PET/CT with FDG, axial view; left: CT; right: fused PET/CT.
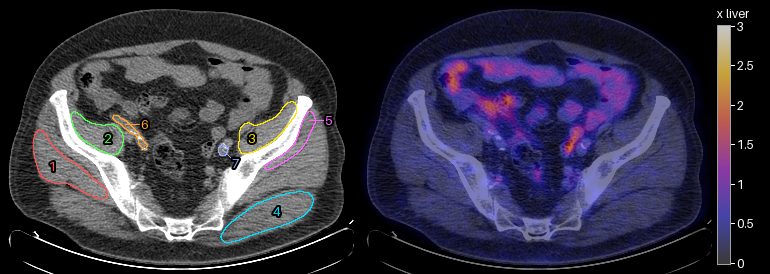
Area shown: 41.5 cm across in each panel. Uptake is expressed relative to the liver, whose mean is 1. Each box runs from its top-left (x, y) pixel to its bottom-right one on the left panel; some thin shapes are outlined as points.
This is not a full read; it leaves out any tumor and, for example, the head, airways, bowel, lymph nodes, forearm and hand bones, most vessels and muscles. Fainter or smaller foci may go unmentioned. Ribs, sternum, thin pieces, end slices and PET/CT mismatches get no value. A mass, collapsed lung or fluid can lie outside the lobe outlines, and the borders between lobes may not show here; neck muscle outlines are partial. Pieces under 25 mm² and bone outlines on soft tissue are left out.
Pelvis.
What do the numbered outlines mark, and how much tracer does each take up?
1: right gluteus medius, mean uptake 0.3 times the liver's
2: right iliopsoas, mean uptake 0.3 times the liver's
3: left iliopsoas, mean uptake 0.3 times the liver's
4: left gluteus maximus, mean uptake 0.3 times the liver's
5: left gluteus minimus, mean uptake 0.2 times the liver's
6: right iliac artery
7: left iliac vein
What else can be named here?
Left iliac artery: (223, 138) to (232, 146)
Right iliac vein: (125, 132) to (132, 141)
Right gluteus maximus: (49, 189) to (135, 238); mean uptake 0.3 times the liver's
Left gluteus medius: (255, 123) to (325, 194); mean uptake 0.3 times the liver's
Right gluteus minimus: outline (49, 110) (55, 117) (61, 138) (93, 165) (94, 172) (53, 145) (47, 128); mean uptake 0.3 times the liver's
Left ilium: outline (300, 96) (307, 97) (311, 105) (303, 116) (294, 141) (282, 154) (263, 164) (238, 198) (225, 209) (224, 184) (230, 169) (239, 158) (271, 144) (284, 132) (297, 110); mean uptake 0.3 times the liver's
Right ilium: outline (62, 90) (65, 91) (71, 125) (78, 137) (120, 161) (135, 201) (132, 215) (128, 216) (120, 210) (97, 166) (65, 141) (56, 110) (50, 101) (57, 91); mean uptake 0.4 times the liver's
Sacrum: outline (137, 200) (153, 214) (151, 220) (159, 227) (166, 225) (164, 218) (191, 219) (194, 225) (201, 225) (212, 216) (220, 203) (223, 210) (222, 225) (220, 229) (200, 229) (190, 239) (168, 239) (158, 228) (139, 228) (135, 219); mean uptake 0.3 times the liver's